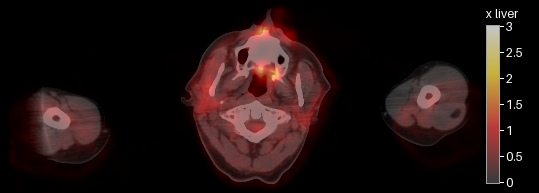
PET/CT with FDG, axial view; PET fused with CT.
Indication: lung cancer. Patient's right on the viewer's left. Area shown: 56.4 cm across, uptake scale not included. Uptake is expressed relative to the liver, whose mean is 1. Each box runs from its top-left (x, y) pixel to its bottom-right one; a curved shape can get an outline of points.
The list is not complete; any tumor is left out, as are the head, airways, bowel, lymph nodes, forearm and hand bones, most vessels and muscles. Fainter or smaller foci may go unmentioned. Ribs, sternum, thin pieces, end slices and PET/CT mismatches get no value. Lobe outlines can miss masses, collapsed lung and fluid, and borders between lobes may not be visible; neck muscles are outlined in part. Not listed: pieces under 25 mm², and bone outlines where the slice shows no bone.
Level of the upper cervical spine.
Left humerus at (418, 85) to (439, 107). Right humerus: (44, 108) to (68, 128). The cervical vertebrae (parts of two levels) are at (221, 101) to (289, 141) and (251, 109) to (259, 118).
There is a focus of increased uptake at the level of the upper neck, over 4 cm in front of the spine, near the midline (peak uptake 1.8 times the liver's mean), at (257, 27) to (265, 34). A focus of increased uptake lies at the level of the upper neck, near the midline, in front of the spine, at (256, 67) to (263, 74); peak uptake 1.6 times the liver's mean. Focal uptake at the level of the upper neck, left of the midline, in front of the spine, at (269, 69) to (278, 79): peak uptake 1.6 times the liver's mean.